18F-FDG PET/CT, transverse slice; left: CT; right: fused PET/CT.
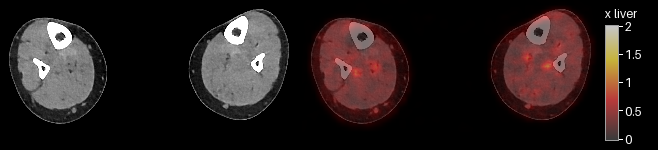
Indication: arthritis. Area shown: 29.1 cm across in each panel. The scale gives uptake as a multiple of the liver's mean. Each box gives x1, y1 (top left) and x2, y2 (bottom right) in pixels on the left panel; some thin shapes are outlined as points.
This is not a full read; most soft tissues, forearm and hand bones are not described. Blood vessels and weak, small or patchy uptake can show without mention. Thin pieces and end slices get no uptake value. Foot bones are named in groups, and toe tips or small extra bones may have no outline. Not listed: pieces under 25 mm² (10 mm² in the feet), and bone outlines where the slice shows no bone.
Lower legs.
On this slice:
- Left fibula: x1=251 y1=53 x2=264 y2=72
- Right fibula: x1=33 y1=57 x2=49 y2=78
- Left tibia: x1=224 y1=14 x2=249 y2=44; about 0.1 x liver
- Right tibia: x1=47 y1=20 x2=71 y2=49; about 0.1 x liver